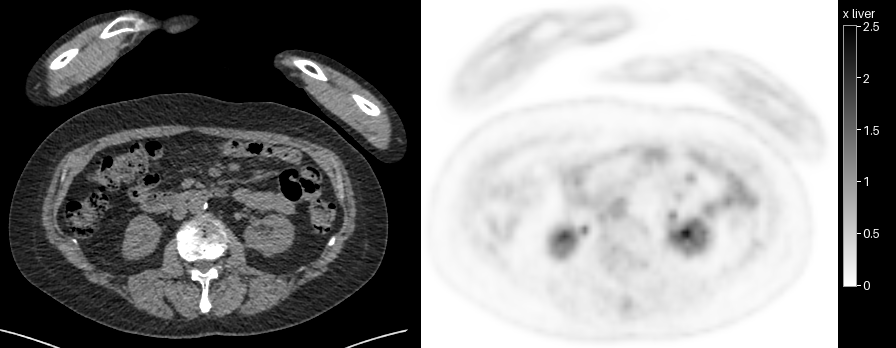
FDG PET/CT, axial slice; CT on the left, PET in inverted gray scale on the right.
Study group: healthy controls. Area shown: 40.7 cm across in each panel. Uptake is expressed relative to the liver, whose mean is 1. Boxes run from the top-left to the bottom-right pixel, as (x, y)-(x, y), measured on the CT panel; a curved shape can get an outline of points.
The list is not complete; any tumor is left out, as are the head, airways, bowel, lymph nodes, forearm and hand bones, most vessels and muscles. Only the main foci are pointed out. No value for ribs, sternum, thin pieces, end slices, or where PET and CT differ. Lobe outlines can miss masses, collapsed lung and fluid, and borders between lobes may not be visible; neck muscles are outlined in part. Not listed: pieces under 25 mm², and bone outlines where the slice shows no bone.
Abdomen.
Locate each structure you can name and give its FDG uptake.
The left kidney is at (243, 215)-(294, 256), mean uptake 1.1 times the liver's. The right kidney is at (120, 215)-(161, 260), mean uptake 1.0 times the liver's. Aorta, (188, 198)-(207, 214), mean uptake 0.8 times the liver's. Inferior vena cava at (171, 206)-(185, 219). The left deep back muscles are at (211, 276)-(283, 314), mean uptake 0.3 times the liver's. The right deep back muscles are at (133, 282)-(200, 315), mean uptake 0.2 times the liver's. Left psoas (230, 235)-(244, 265): mean uptake 0.2 times the liver's. Right psoas (162, 241)-(178, 272): mean uptake 0.2 times the liver's. The vertebra is at (178, 229)-(221, 260) and outline (211, 269) (217, 272) (217, 277) (210, 278) (207, 282) (206, 298) (209, 302) (209, 309) (202, 311) (202, 284) (191, 276) (193, 272) (200, 272) (204, 275).
On PET there is increased uptake at (262, 230)-(268, 236), in or next to the left kidney (peak uptake 2.3 times the liver's mean).